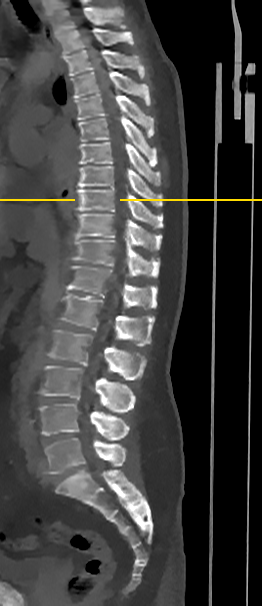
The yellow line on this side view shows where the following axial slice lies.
The line runs through the body of T9.
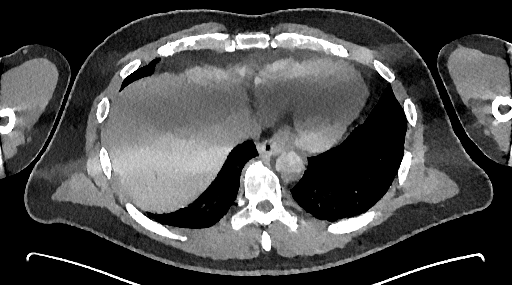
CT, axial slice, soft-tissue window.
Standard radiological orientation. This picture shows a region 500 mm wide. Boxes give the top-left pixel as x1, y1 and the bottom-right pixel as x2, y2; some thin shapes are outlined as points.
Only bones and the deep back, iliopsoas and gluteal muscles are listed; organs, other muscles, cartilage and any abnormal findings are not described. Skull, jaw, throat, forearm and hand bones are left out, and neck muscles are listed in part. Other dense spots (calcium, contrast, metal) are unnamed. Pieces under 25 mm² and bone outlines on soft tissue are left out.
Anatomy:
- Part of T8: x1=262 y1=235 x2=271 y2=250
- T9 vertebra: x1=232 y1=163 x2=297 y2=230
- Left 5th rib: x1=314 y1=38 x2=347 y2=56
- Left 6th rib: x1=374 y1=60 x2=393 y2=80
- Left 7th rib: x1=405 y1=100 x2=416 y2=125
- Left 8th rib: x1=398 y1=152 x2=410 y2=183
- Left 9th rib: x1=328 y1=212 x2=373 y2=233
- Right 5th rib: x1=158 y1=43 x2=172 y2=54
- Right 6th rib: x1=121 y1=60 x2=139 y2=77
- Right 7th rib: x1=97 y1=98 x2=108 y2=122
- Right 8th rib: x1=100 y1=147 x2=110 y2=177
- Right 9th rib: outline 126,204 131,204 140,214 163,227 169,234 179,235 185,239 164,236 146,228 127,211
- Sternum: x1=237 y1=33 x2=268 y2=48
- Left humerus: x1=491 y1=96 x2=511 y2=121
- Right humerus: x1=0 y1=108 x2=14 y2=133
- Left deep back muscles: x1=271 y1=223 x2=323 y2=253
- Right deep back muscles: x1=206 y1=224 x2=260 y2=254